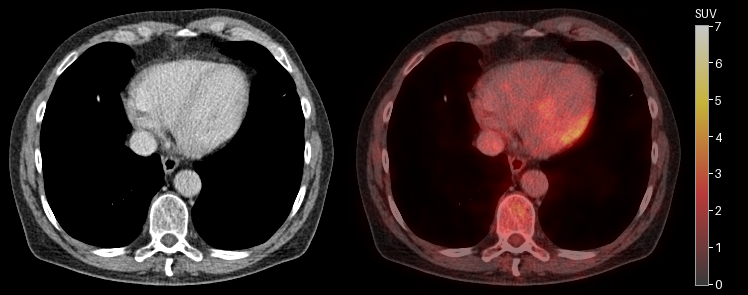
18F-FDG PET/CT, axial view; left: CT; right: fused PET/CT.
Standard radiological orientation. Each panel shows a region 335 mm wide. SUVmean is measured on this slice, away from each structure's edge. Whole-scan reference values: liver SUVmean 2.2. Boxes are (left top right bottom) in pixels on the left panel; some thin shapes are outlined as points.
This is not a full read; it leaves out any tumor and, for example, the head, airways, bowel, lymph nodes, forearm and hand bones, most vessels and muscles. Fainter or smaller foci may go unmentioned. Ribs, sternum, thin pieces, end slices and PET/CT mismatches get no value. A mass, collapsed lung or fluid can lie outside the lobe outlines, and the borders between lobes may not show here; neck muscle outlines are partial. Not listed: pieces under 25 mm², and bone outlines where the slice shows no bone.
The slice passes through the chest.
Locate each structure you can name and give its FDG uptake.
[{"structure": "left lower lobe", "location": "(193 66 303 239)", "uptake": "SUVmean 0.3, well below the liver"}, {"structure": "right lower lobe", "location": "(40 84 161 244)", "uptake": "SUVmean 0.2, well below the liver"}, {"structure": "right middle lobe", "location": "(54 42 132 89)", "uptake": "SUVmean 0.3, well below the liver"}, {"structure": "left upper lobe", "location": "(221 42 282 73)", "uptake": "SUVmean 0.2, well below the liver"}, {"structure": "myocardium", "location": "outline 222,64 241,65 250,74 253,90 249,110 243,126 223,146 210,152 190,152 177,141 174,121 197,84", "uptake": "SUVmean 2.1, similar to the liver"}, {"structure": "right atrium", "location": "(125 96 166 136)", "uptake": "SUVmean 1.6, below the liver"}, {"structure": "left ventricle", "location": "(191 70 244 136)", "uptake": "SUVmean 1.8, below the liver"}, {"structure": "right ventricle", "location": "(137 57 221 124)", "uptake": "SUVmean 1.4, below the liver"}, {"structure": "aorta", "location": "(174 170 201 196)", "uptake": "SUVmean 1.6, below the liver"}, {"structure": "inferior vena cava", "location": "(130 131 156 155)", "uptake": "SUVmean 2.1, similar to the liver"}, {"structure": "left deep back muscles", "location": "(174 256 227 275)", "uptake": "SUVmean 1.0"}, {"structure": "right deep back muscles", "location": "(114 256 164 272)", "uptake": "SUVmean 0.9"}, {"structure": "sternum", "location": "(181 30 189 34)"}, {"structure": "vertebrae (parts of two levels)", "location": "(136 194 201 261) and (165 258 172 275)", "uptake": "SUVmean 2.3"}, {"structure": "right ribs", "location": "(57 53 75 73) and (36 102 44 121) and (36 150 41 172) and (42 197 58 229) and (94 247 126 256)"}, {"structure": "left ribs", "location": "(276 50 290 72) and (302 99 309 118) and (304 142 309 163) and (291 188 304 215) and (211 248 246 258)"}]